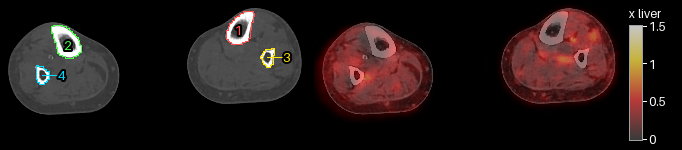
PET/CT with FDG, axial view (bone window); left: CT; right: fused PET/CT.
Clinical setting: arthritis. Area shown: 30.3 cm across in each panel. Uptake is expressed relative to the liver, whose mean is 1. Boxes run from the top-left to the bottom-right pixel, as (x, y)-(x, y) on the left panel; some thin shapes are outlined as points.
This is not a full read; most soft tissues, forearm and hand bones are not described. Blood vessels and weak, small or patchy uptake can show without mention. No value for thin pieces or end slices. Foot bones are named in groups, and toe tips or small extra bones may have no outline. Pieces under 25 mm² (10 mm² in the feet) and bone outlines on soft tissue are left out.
The slice passes through the lower legs.
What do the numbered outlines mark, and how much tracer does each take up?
1: left tibia, mean uptake 0.1 times the liver's
2: right tibia, mean uptake 0.2 times the liver's
3: left fibula
4: right fibula